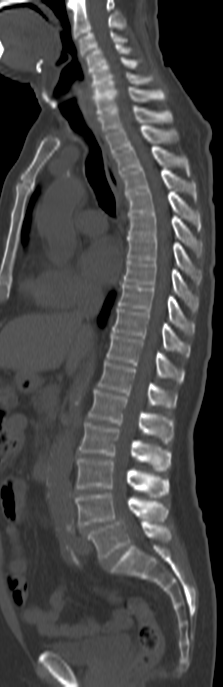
CT, side view through the middle of the spine, bone window.
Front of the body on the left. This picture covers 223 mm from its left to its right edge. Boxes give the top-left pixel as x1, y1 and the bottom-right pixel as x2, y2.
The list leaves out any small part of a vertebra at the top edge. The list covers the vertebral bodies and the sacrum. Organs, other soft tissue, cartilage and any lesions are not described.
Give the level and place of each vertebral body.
The vertebral bodies shown are:
C2: x1=72 y1=0 x2=91 y2=38 (cut by the top edge)
C3: x1=80 y1=35 x2=96 y2=50
C4: x1=87 y1=51 x2=104 y2=67
C5: x1=92 y1=66 x2=109 y2=82
C6: x1=93 y1=81 x2=113 y2=96
C7: x1=97 y1=96 x2=115 y2=110
T1: x1=101 y1=112 x2=119 y2=128
T2: x1=107 y1=132 x2=127 y2=149
T3: x1=116 y1=150 x2=138 y2=170
T4: x1=123 y1=171 x2=147 y2=191
T5: x1=129 y1=192 x2=153 y2=212
T6: x1=129 y1=216 x2=155 y2=236
T7: x1=129 y1=237 x2=155 y2=260
T8: x1=126 y1=264 x2=155 y2=284
T9: x1=120 y1=285 x2=153 y2=308
T10: x1=114 y1=312 x2=148 y2=335
T11: x1=109 y1=336 x2=142 y2=362
T12: x1=100 y1=364 x2=133 y2=392
L1: x1=90 y1=391 x2=125 y2=422
L2: x1=81 y1=424 x2=118 y2=454
L3: x1=77 y1=459 x2=111 y2=488
L4: x1=77 y1=495 x2=113 y2=524
L5: x1=90 y1=522 x2=127 y2=557
Sacrum and coccyx: x1=111 y1=543 x2=195 y2=674